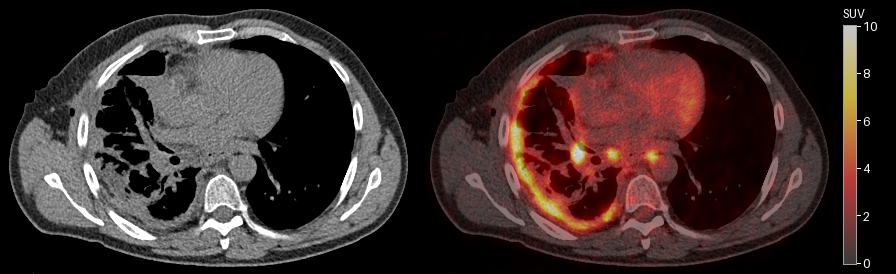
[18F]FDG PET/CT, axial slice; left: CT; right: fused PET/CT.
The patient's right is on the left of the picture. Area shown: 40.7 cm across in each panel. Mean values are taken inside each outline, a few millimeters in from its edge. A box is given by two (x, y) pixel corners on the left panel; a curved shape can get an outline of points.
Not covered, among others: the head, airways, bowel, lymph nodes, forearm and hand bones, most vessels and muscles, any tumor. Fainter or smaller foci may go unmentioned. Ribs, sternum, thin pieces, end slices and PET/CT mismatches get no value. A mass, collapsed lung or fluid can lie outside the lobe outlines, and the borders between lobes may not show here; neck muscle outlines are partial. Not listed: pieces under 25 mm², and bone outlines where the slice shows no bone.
The slice passes through the chest.
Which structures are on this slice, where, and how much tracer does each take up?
The left lower lobe is at (247, 98)-(354, 228). The right lower lobe is at (128, 163)-(198, 220) and (129, 215)-(142, 223) and (101, 178)-(108, 192) and (124, 187)-(130, 193). Right middle lobe: (96, 55)-(163, 163). Left upper lobe outline (255, 37) (285, 41) (322, 58) (342, 81) (348, 97) (313, 103) (294, 119) (275, 128) (286, 108) (287, 86) (283, 69) (265, 51) (238, 48) (232, 43): SUVmean about 0.6. The right upper lobe is at (96, 149)-(140, 179) and (119, 52)-(160, 73), no mean, as the focus overlaps it. Myocardium outline (253, 54) (274, 58) (285, 78) (282, 110) (271, 127) (263, 131) (252, 131) (249, 124) (260, 120) (272, 105) (275, 86) (265, 65) (253, 63) (235, 93) (221, 93) (233, 71): SUVmean about 2.9. Left atrium (187, 111)-(248, 150): SUVmean about 2.0. The right atrium is at (155, 81)-(183, 119), SUVmean about 1.8. The left ventricle is at (221, 64)-(274, 123), SUVmean about 3.3. Right ventricle (193, 49)-(248, 88): SUVmean about 1.6. Aorta (184, 91)-(217, 119) and (229, 155)-(257, 180): SUVmean about 1.9 outside the focus. Left deep back muscles, (230, 229)-(268, 253), SUVmean about 0.8. Right deep back muscles (176, 229)-(218, 251): SUVmean about 0.6. Left scapula: outline (377, 168) (380, 172) (379, 183) (365, 195) (352, 212) (342, 218) (362, 198) (370, 174). The right scapula is at outline (52, 173) (59, 177) (71, 199) (89, 214) (101, 220) (101, 224) (85, 216) (62, 190) (46, 181) (45, 177). Sternum: (195, 29)-(234, 43). The vertebrae (parts of two levels) are at (204, 175)-(242, 211) and (193, 218)-(242, 234) and (221, 238)-(228, 248), SUVmean about 2.0. The right ribs are at (97, 46)-(141, 88) and (78, 115)-(87, 148) and (85, 164)-(98, 196) and outline (111, 212) (155, 237) (142, 238) (130, 234) (118, 224) (110, 214). Left ribs: (284, 35)-(292, 42) and (332, 61)-(347, 83) and (353, 103)-(362, 131) and (338, 158)-(355, 202) and (242, 206)-(272, 234).
A focus of increased uptake lies in the chest, right of the midline, next to the right lower lobe and the right middle lobe, at (148, 125)-(173, 178); peak over SUV 10, where the scale ends. An area of increased uptake lies in the chest, right of the midline, next to the right lower lobe and the right middle lobe, covering (86, 72)-(197, 232); peak over SUV 10, where the scale ends. There is a focus of increased uptake at the edge of the aorta (peak SUV 8.7 in this picture), at (223, 149)-(239, 163). A focus of increased uptake lies in the chest, right of the midline, at (182, 151)-(210, 173); peak SUV 8.3 in this picture. Focal uptake at the edge of the right upper lobe, at (126, 62)-(133, 67): peak SUV 4.0 in this picture. There is a focus of increased uptake in the chest, right of the midline, next to the right middle lobe (peak SUV 3.7 in this picture), at (165, 55)-(173, 61).